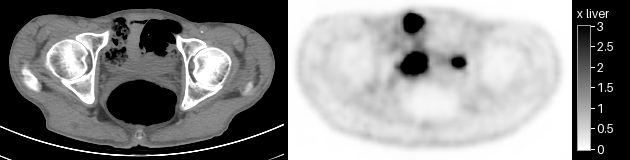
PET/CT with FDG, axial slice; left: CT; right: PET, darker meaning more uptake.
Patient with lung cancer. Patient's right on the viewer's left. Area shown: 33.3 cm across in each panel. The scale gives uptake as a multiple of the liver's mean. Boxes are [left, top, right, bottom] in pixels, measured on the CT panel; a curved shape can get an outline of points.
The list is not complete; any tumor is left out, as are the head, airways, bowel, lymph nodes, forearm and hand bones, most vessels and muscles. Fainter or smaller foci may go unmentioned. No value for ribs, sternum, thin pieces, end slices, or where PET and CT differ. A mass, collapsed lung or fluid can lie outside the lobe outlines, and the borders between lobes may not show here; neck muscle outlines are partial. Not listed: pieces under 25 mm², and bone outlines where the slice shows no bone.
The slice passes through the pelvis.
Outlined structures:
- Left external iliac or femoral artery: [199, 24, 208, 32]
- Right external iliac or femoral artery: [79, 19, 86, 26]
- Left external iliac or femoral vein: [189, 28, 198, 36]
- Right external iliac or femoral vein: [87, 22, 97, 30]
- Left gluteus maximus: [154, 96, 252, 140]; mean uptake 0.3 times the liver's
- Right gluteus maximus: [32, 92, 122, 140]; mean uptake 0.4 times the liver's
- Left gluteus medius: [258, 57, 267, 71]
- Right gluteus medius: [11, 46, 24, 78]
- Left gluteus minimus: [234, 49, 252, 85]
- Right gluteus minimus: [28, 61, 32, 71]
- Left iliopsoas: [200, 27, 235, 43]; mean uptake 0.3 times the liver's
- Right iliopsoas: [46, 17, 80, 33]; mean uptake 0.4 times the liver's
- Left hip bone around the acetabulum: [177, 37, 221, 109]; mean uptake 0.5 times the liver's
- Right hip bone around the acetabulum: [62, 32, 107, 104]; mean uptake 0.7 times the liver's
- Left femur: [193, 47, 230, 86]; mean uptake 0.2 times the liver's
- Right femur: [45, 39, 87, 79] and [27, 73, 36, 89]; mean uptake 0.3 times the liver's
There is also increased uptake at [109, 50, 140, 76], [115, 13, 136, 35] and [162, 56, 177, 68] (highest among them: peak above 3 times the liver's mean, the top of the scale).